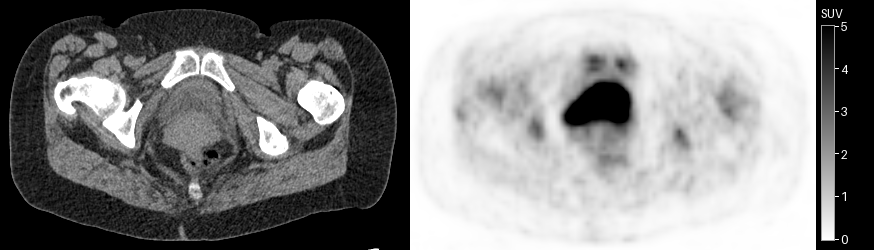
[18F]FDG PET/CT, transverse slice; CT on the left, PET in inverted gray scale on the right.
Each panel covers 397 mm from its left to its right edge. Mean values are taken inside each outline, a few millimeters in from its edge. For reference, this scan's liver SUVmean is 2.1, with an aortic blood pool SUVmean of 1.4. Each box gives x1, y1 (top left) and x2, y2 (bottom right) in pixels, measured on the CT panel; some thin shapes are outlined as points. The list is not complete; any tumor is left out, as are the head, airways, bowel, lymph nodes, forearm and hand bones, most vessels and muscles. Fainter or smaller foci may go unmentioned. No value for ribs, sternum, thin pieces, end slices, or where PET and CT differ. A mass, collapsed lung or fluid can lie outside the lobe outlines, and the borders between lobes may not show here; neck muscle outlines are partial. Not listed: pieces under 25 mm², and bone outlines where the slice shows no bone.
Pelvis.
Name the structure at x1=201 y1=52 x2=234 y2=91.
Left pubic bone, SUVmean about 2.6.
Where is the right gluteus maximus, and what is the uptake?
Outline 50,120 59,125 73,145 112,165 134,169 165,189 173,199 171,207 163,211 141,207 102,188 63,175 53,167 47,153; SUVmean about 0.8.
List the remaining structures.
Left gluteus maximus: x1=210 y1=129 x2=346 y2=208; SUVmean about 0.7
Left iliopsoas: x1=287 y1=71 x2=306 y2=87; SUVmean about 1.0
Right femoral artery: x1=124 y1=55 x2=131 y2=64
Right acetabulum and ischium: x1=103 y1=100 x2=142 y2=147; SUVmean about 2.0
Right iliopsoas: x1=95 y1=57 x2=120 y2=73; SUVmean about 0.9
Left ischium: x1=257 y1=117 x2=288 y2=156; SUVmean about 2.1
Right femur: x1=54 y1=76 x2=124 y2=117; SUVmean about 1.7
Urinary bladder: x1=171 y1=80 x2=217 y2=106; peak over SUV 5, where the scale ends
Left femur: x1=298 y1=80 x2=344 y2=124; SUVmean about 1.9
Right pubic bone: x1=161 y1=51 x2=199 y2=87; SUVmean about 2.8
Coccyx or lowest sacrum: x1=189 y1=183 x2=199 y2=198
On PET there is increased uptake at x1=154 y1=81 x2=220 y2=125, in or next to the urinary bladder (peak over SUV 5, where the scale ends).